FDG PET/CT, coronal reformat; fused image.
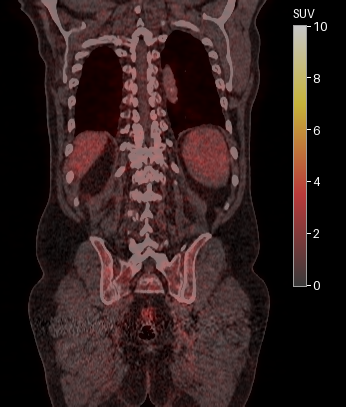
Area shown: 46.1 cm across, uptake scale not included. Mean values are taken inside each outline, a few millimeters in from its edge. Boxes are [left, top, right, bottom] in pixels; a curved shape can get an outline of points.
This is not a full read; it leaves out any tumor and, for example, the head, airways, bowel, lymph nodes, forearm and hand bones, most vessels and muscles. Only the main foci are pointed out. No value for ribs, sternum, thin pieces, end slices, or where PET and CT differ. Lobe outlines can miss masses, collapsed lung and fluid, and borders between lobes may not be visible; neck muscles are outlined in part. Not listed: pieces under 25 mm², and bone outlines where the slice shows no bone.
The plane lies in the back part of the trunk.
On this slice:
Liver: [71, 131, 105, 175]; SUVmean 1.9
Left lower lobe: [161, 34, 223, 132] and [190, 118, 193, 123]; SUVmean 0.5
Right lower lobe: [75, 66, 120, 134]; SUVmean 0.5
Left upper lobe: [175, 32, 182, 33]
Right upper lobe: [81, 49, 117, 82]; SUVmean 0.6
Spleen: [183, 128, 228, 187]; SUVmean 1.6
Aorta: [162, 68, 177, 102]
Left deep back muscles: [154, 184, 189, 241] and [143, 2, 165, 31]; SUVmean 0.7
Right deep back muscles: [109, 193, 138, 247] and [113, 9, 135, 35]; SUVmean 0.7
Left gluteus maximus: [171, 278, 247, 406]; SUVmean 0.6
Right gluteus maximus: [53, 272, 123, 406]; SUVmean 0.6
Left gluteus medius: [196, 240, 224, 295]; SUVmean 0.6
Right gluteus medius: [76, 240, 99, 293]; SUVmean 0.6
Left ilium: outline 203,233 210,234 210,237 203,242 195,253 193,261 194,297 189,303 178,301 184,280 185,251 199,234; SUVmean 1.4
Right ilium: [90, 236, 116, 305]; SUVmean 1.5
Sacrum: [156, 253, 181, 299] and [113, 261, 140, 297] and [134, 276, 163, 293]; SUVmean 1.4
Left scapula: outline 228,0 234,0 231,12 223,24 227,36 231,64 230,89 227,89 225,85 229,80 230,74 229,64 226,59 225,36 216,23 203,18 203,13 205,13 209,17 217,19 223,12; SUVmean 0.7
Right scapula: outline 41,0 56,0 57,18 59,25 65,32 68,32 71,28 78,28 79,26 80,28 81,23 84,23 85,26 76,33 71,31 67,36 66,82 63,82 65,39; SUVmean 0.7
Vertebrae (parts of 17 levels): [134, 6, 139, 12] and [137, 19, 142, 25] and [132, 28, 150, 38] and [117, 36, 137, 50] and [143, 38, 156, 44] and [129, 49, 134, 61] and [147, 51, 150, 67] and [131, 68, 135, 78] and [147, 69, 151, 82] and [147, 83, 152, 95] and [131, 84, 136, 93] and [132, 98, 137, 106] and [149, 98, 154, 106] and [131, 111, 138, 128] and [150, 111, 156, 119] and [150, 122, 160, 145] and [129, 126, 144, 145] and [126, 143, 165, 166] and [129, 158, 137, 168] and [160, 161, 166, 168] and [138, 167, 158, 183] and [131, 173, 137, 181] and [159, 173, 164, 181] and [137, 184, 156, 200] and [129, 189, 136, 198] and [141, 203, 151, 218] and [128, 210, 130, 215] and [140, 219, 151, 235] and outline 146,233 149,239 155,242 156,247 147,243 140,249 138,254 135,254 131,240 133,240 135,244 141,244 145,239 and [164, 240, 167, 245] and [129, 244, 132, 250] and [134, 248, 163, 262]; SUVmean 1.1
Right ribs: [84, 36, 116, 48] and [116, 49, 126, 55] and [76, 51, 87, 59] and [72, 64, 81, 72] and [123, 64, 130, 72] and [70, 79, 78, 87] and [124, 79, 130, 89] and [123, 94, 131, 104] and [68, 96, 75, 108] and [121, 109, 130, 117] and [68, 120, 74, 130] and [120, 124, 129, 132] and [65, 143, 72, 155] and [120, 143, 125, 149] and [115, 167, 123, 175] and [67, 171, 73, 181] and [74, 197, 78, 203]
Left ribs: [178, 23, 195, 29] and [157, 34, 166, 42] and [202, 38, 210, 46] and [151, 49, 158, 59] and [208, 51, 216, 59] and [152, 64, 156, 74] and [212, 66, 219, 74] and [153, 77, 157, 89] and [215, 79, 222, 89] and [154, 94, 159, 102] and [220, 98, 225, 110] and [157, 107, 164, 115] and [225, 120, 230, 132] and [159, 120, 166, 130] and [165, 141, 172, 145] and [230, 146, 236, 157] and [171, 163, 177, 172] and [232, 174, 236, 185] and [223, 203, 227, 207]